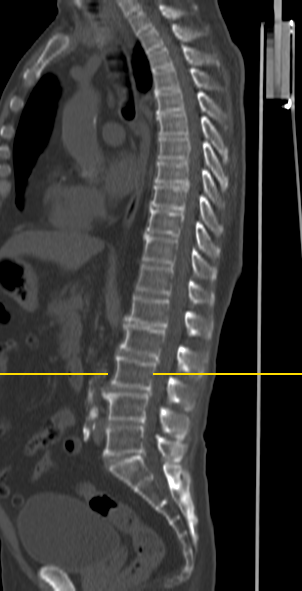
The yellow line on this side view shows where the following axial slice lies.
The line crosses the L3 vertebral body.
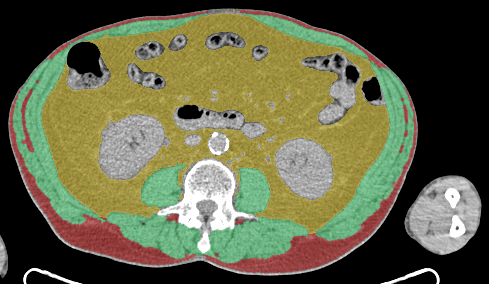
CT, axial slice, soft-tissue window, with three tissues tinted.
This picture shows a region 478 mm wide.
Tissue areas on this L3 slice:
Yellow: visceral fat, 356 cm²
Green: skeletal muscle, 191 cm²
Red: subcutaneous fat, 85 cm²